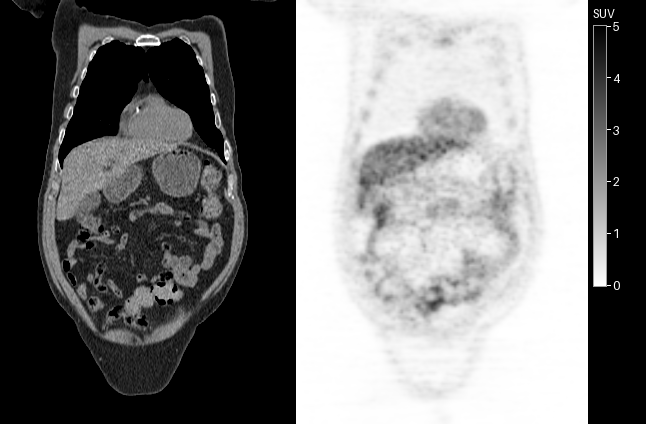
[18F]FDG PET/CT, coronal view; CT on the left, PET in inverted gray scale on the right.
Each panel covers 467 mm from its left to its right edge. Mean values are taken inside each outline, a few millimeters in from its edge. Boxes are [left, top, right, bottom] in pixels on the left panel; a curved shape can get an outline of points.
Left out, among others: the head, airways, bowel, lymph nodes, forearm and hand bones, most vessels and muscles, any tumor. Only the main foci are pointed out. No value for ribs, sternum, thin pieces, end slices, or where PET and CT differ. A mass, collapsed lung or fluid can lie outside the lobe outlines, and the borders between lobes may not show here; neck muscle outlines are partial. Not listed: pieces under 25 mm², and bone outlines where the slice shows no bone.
The plane lies in the front part of the trunk.
Structures:
Gallbladder: [76, 191, 100, 215]; mean SUV 2.1, similar to the liver
Liver: [55, 139, 173, 219]; mean SUV 2.3
Lower lobe of the right lung: outline 93,135 101,136 96,136 91,140 77,143 71,147 62,159 60,166 59,154 62,144 76,143 81,139 92,137
Middle lobe of the right lung: [62, 90, 130, 143]; mean SUV 0.3, well below the liver
Upper lobe of the left lung: [147, 39, 223, 158]; mean SUV 0.3, well below the liver
Upper lobe of the right lung: [80, 41, 147, 97]; mean SUV 0.3, well below the liver
Stomach with its contents: [151, 148, 199, 196] and [107, 165, 141, 200]; mean SUV 0.8, well below the liver
Heart muscle: [159, 107, 193, 142]; mean SUV 1.4, below the liver
Right atrium: [119, 101, 133, 130]; mean SUV 1.1, below the liver
Left ventricle: [166, 113, 189, 136]; mean SUV 1.8, below the liver
Right ventricle: [128, 94, 168, 142]; mean SUV 1.6, below the liver
Sternum: [135, 34, 159, 44]
Right ribs: [102, 38, 112, 44] and [90, 51, 95, 59] and [81, 69, 86, 78] and [74, 86, 78, 97] and [67, 107, 73, 119] and [59, 129, 64, 143] and [55, 161, 61, 172]
Left ribs: [196, 56, 201, 65] and [205, 75, 209, 83] and [210, 94, 214, 104] and [215, 114, 219, 127] and [224, 141, 229, 155]